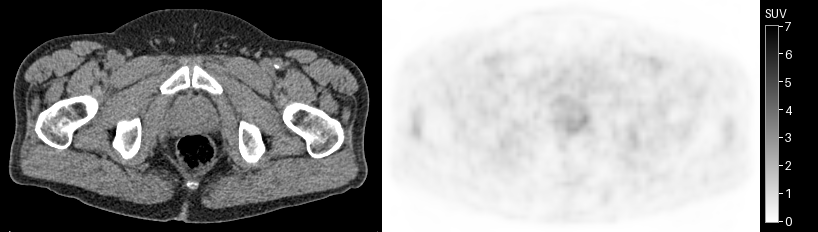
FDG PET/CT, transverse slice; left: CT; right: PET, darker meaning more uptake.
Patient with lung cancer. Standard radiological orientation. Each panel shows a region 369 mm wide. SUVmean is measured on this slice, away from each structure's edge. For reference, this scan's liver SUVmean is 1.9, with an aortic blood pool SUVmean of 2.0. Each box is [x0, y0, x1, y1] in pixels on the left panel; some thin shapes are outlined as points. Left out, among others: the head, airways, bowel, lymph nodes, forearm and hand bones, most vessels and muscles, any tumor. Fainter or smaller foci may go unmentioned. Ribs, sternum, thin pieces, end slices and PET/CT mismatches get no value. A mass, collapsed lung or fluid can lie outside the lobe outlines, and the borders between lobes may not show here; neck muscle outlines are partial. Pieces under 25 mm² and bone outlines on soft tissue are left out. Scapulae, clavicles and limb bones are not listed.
Pelvis.
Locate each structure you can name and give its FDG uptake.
Left iliac or femoral artery: [274, 60, 281, 67]. Left gluteus maximus, [210, 157, 354, 206], SUVmean 0.5. Right gluteus maximus [22, 148, 171, 202]: SUVmean 0.4. Left iliopsoas [284, 69, 313, 93]: SUVmean 0.8. The right iliopsoas is at [68, 61, 96, 89], SUVmean 0.7. The left hip bone is at [239, 121, 264, 164] and [193, 64, 221, 94], SUVmean 1.2. The right hip bone is at [113, 118, 141, 159] and [160, 66, 189, 96], SUVmean 1.1. Coccyx or lowest sacrum: [188, 181, 196, 188].